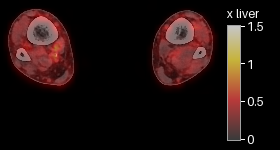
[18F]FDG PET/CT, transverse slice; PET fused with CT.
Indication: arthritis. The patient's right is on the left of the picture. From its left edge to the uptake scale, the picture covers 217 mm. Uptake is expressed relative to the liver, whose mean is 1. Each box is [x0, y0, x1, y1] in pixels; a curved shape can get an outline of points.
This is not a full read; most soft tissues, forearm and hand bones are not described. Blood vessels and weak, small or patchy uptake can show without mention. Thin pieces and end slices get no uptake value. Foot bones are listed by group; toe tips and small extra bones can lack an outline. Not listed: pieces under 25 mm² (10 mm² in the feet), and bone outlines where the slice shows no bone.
The slice passes through the lower legs.
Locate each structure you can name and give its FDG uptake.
On this slice:
- Left fibula: [194, 46, 205, 59]
- Right fibula: [17, 47, 30, 60]
- Left tibia: [166, 17, 194, 43]; mean uptake 0.1 times the liver's
- Right tibia: [28, 15, 57, 45]; mean uptake 0.1 times the liver's